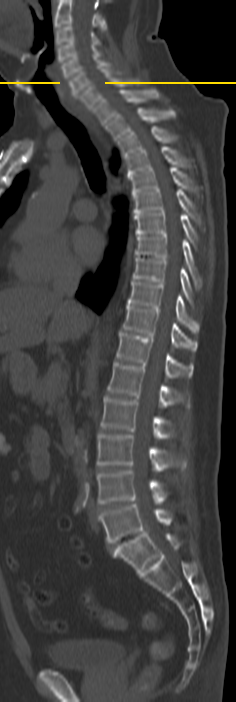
The yellow line on this side view shows where the following axial slice lies.
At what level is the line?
The line crosses the C6 vertebral body.
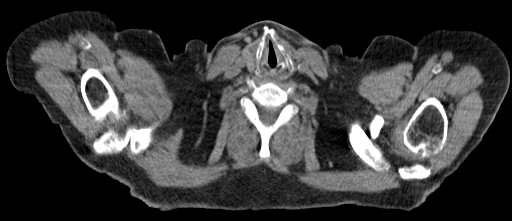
CT, axial slice, soft-tissue window.
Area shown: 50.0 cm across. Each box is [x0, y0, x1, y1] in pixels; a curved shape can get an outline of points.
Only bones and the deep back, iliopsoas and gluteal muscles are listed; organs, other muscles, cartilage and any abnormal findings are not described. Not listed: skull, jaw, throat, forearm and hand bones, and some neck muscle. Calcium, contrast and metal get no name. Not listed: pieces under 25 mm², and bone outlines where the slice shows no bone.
| Structure | Location |
|---|---|
| C6 vertebra | [248, 81, 291, 105] |
| part of C7 | outline 241,98 247,98 253,104 257,118 266,127 274,125 284,107 297,107 287,122 268,136 268,155 260,155 261,133 246,114 |
| left clavicle | [350, 125, 388, 169] |
| right clavicle | [129, 129, 150, 151] |
| left humerus | [403, 97, 447, 157] |
| right humerus | [81, 67, 120, 120] |
| left scapula | [399, 163, 428, 177] and [371, 117, 382, 137] |
| right scapula | [95, 120, 129, 152] |
| left deep back muscles (part) | [272, 130, 299, 163] |
| right deep back muscles (part) | [229, 123, 254, 158] |